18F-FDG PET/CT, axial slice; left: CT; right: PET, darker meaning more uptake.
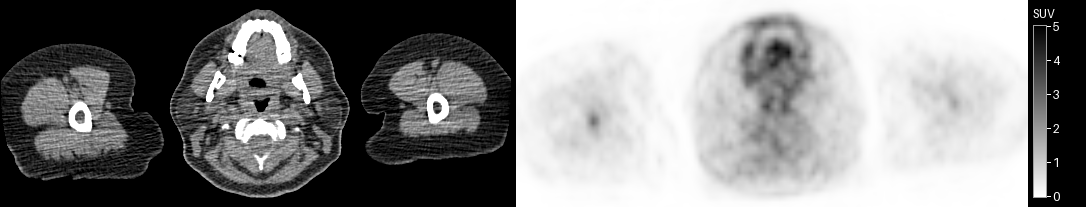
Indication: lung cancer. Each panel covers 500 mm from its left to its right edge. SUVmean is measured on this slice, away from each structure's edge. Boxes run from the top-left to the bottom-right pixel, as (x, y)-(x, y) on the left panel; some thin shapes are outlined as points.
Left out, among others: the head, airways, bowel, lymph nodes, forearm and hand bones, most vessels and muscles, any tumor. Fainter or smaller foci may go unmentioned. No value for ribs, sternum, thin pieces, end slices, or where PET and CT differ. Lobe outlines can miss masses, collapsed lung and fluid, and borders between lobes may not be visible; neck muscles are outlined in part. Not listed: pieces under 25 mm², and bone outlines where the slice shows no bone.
Level of the upper cervical spine.
| Structure | Location | Uptake |
|---|---|---|
| left humerus | (427, 93)-(448, 123) | SUVmean 1.2 |
| right humerus | (69, 101)-(91, 131) | SUVmean 1.7 |
| cervical vertebrae (parts of two levels) | (235, 119)-(248, 138) and (243, 120)-(274, 141) and (277, 122)-(283, 138) and (257, 157)-(265, 164) | - |
Increased uptake at the level of the upper neck, over 4 cm in front of the spine, near the midline covers (229, 39)-(289, 113) (peak SUV 4.8 in this picture). There is a focus of increased uptake at the level of the upper neck, over 4 cm in front of the spine (peak SUV 3.7 in this picture), at (227, 43)-(237, 66). There is a focus of increased uptake at the level of the upper neck, near the midline, in front of the spine (peak SUV 3.7 in this picture), at (246, 95)-(258, 112). A focus of increased uptake lies at the level of the upper neck, over 4 cm in front of the spine, at (242, 21)-(252, 26); peak SUV 3.3 in this picture. There is a focus of increased uptake at the level of the upper neck, over 4 cm in front of the spine (peak SUV 3.0 in this picture), at (284, 53)-(290, 57).